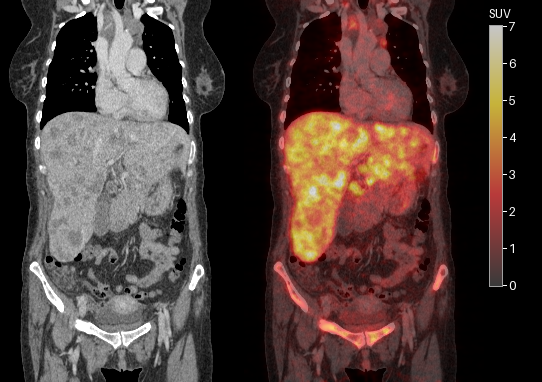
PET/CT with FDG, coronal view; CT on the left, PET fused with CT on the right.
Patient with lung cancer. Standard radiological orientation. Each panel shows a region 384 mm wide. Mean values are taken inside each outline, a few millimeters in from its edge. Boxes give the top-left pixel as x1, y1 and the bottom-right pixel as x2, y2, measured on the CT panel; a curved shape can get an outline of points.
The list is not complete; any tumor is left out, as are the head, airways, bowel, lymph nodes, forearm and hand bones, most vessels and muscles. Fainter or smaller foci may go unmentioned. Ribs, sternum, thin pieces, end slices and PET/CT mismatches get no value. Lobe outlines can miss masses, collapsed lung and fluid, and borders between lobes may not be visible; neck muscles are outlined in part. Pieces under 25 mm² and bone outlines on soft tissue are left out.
The plane lies in the middle of the trunk.
Anatomy and uptake:
Urinary bladder: x1=94 y1=301 x2=142 y2=330; peak SUV 2.3 in this picture
Gallbladder: x1=94 y1=195 x2=107 y2=235; SUVmean 1.1
Liver: outline 68,112 99,114 119,121 136,123 166,122 178,129 179,137 173,149 173,164 156,183 143,183 130,177 130,175 142,178 146,173 143,169 146,165 144,154 137,156 138,164 135,162 124,164 129,158 126,156 124,160 123,153 106,161 107,175 105,181 109,180 114,186 109,182 103,184 95,201 93,230 90,237 71,260 61,261 49,250 49,239 51,250 60,258 68,259 72,255 72,247 69,240 75,233 73,231 70,233 61,228 55,230 49,228 52,208 53,206 53,209 57,211 58,206 67,206 77,197 73,185 79,186 79,189 86,194 90,193 88,188 96,190 101,183 102,176 101,171 96,169 92,172 91,177 87,179 79,172 73,175 69,174 66,178 68,182 62,179 56,181 59,183 59,187 56,190 58,197 54,200 49,188 48,169 41,152 40,138 43,128 49,120 59,114 and x1=57 y1=239 x2=68 y2=248; SUVmean 3.2
Left lower lobe: x1=180 y1=124 x2=187 y2=130
Right lower lobe: outline 61,101 79,104 95,110 69,110 57,113 49,118 41,128 43,108; SUVmean 0.5
Right middle lobe: x1=43 y1=71 x2=95 y2=108; SUVmean 0.5
Left upper lobe: x1=141 y1=15 x2=187 y2=124; SUVmean 0.3
Right upper lobe: x1=49 y1=13 x2=96 y2=72; SUVmean 0.5
Pancreas: x1=115 y1=182 x2=147 y2=216; SUVmean 1.6
Stomach: x1=141 y1=179 x2=171 y2=215; SUVmean 2.0
Myocardium: outline 139,77 152,78 166,89 168,105 165,115 160,119 154,121 141,120 133,117 127,109 125,93 132,99 135,107 143,116 154,118 162,112 163,95 161,90 154,83 136,82 136,78; SUVmean 1.2
Right atrium: x1=94 y1=76 x2=123 y2=113; SUVmean 1.4
Left ventricle: x1=124 y1=81 x2=162 y2=117; SUVmean 1.3
Right ventricle: x1=115 y1=101 x2=131 y2=117
Aorta: x1=108 y1=34 x2=131 y2=85; SUVmean 1.1
Left external iliac or femoral artery: x1=164 y1=307 x2=170 y2=333
Right external iliac artery: x1=78 y1=296 x2=83 y2=304
Left external iliac or femoral vein: x1=158 y1=312 x2=165 y2=334; SUVmean 1.1
Right external iliac or femoral vein: x1=79 y1=303 x2=85 y2=317
Portal and splenic vein: x1=107 y1=159 x2=115 y2=164
Pulmonary artery: x1=127 y1=49 x2=144 y2=73; SUVmean 1.1
Right gluteus medius: x1=30 y1=288 x2=36 y2=313
Right gluteus minimus: x1=34 y1=275 x2=47 y2=312; SUVmean 0.8
Left iliopsoas: x1=174 y1=278 x2=189 y2=327; SUVmean 0.8
Right iliopsoas: x1=51 y1=284 x2=75 y2=348; SUVmean 0.8
Left pubic bone: x1=121 y1=323 x2=149 y2=345; SUVmean 3.6
Left ilium: x1=189 y1=265 x2=202 y2=289; SUVmean 2.4
Right pubic bone: outline 77,320 90,322 107,333 118,333 120,343 114,347 111,343 95,334 79,330 76,326; SUVmean 2.9
Right ilium: outline 34,261 37,263 43,278 51,290 61,301 62,311 49,300 37,274 30,270 30,264; SUVmean 2.5
Left clavicle: x1=147 y1=0 x2=153 y2=2
Right clavicle: x1=82 y1=0 x2=88 y2=3
Right ribs: x1=75 y1=11 x2=85 y2=17 and x1=59 y1=23 x2=64 y2=26 and x1=51 y1=41 x2=55 y2=50 and x1=46 y1=59 x2=50 y2=64 and x1=42 y1=77 x2=46 y2=87 and x1=40 y1=95 x2=44 y2=100 and x1=37 y1=111 x2=41 y2=121 and x1=35 y1=137 x2=38 y2=148
Left ribs: x1=147 y1=12 x2=156 y2=18 and x1=169 y1=24 x2=173 y2=28 and x1=174 y1=44 x2=177 y2=52 and x1=179 y1=61 x2=184 y2=66 and x1=182 y1=78 x2=185 y2=87 and x1=183 y1=95 x2=187 y2=102 and x1=188 y1=111 x2=191 y2=123 and x1=189 y1=142 x2=194 y2=162
There is also increased uptake at x1=69 y1=171 x2=100 y2=191, x1=76 y1=121 x2=98 y2=153, x1=49 y1=230 x2=71 y2=258, x1=54 y1=184 x2=75 y2=207, x1=127 y1=156 x2=145 y2=176 and x1=107 y1=130 x2=123 y2=150 (brightest of these: peak above SUV 7, the top of the scale).